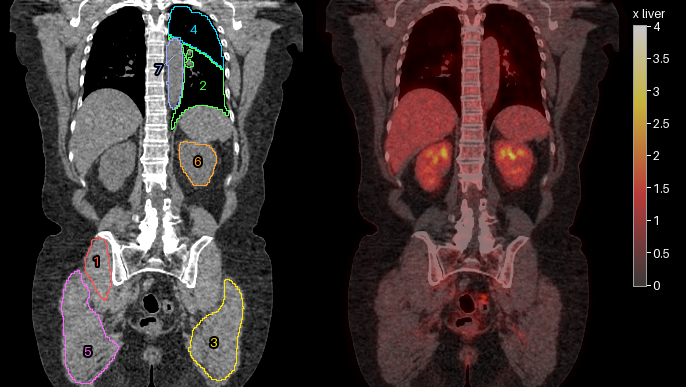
PET/CT with FDG, coronal slice; left: CT; right: fused PET/CT.
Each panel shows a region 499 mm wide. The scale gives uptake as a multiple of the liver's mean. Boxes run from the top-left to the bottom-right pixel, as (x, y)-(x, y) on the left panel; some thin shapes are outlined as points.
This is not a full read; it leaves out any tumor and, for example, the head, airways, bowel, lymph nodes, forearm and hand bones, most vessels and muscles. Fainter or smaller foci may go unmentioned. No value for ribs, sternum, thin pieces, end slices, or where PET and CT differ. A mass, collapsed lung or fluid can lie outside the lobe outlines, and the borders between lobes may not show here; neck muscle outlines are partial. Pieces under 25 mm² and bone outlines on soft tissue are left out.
The plane lies in the back part of the trunk.
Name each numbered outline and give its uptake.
1: right gluteus medius, about 0.3 x liver
2: lower lobe of the left lung, about 0.4 x liver
3: left gluteus maximus, about 0.3 x liver
4: upper lobe of the left lung, about 0.3 x liver
5: right gluteus maximus, about 0.3 x liver
6: left kidney, about 1.4 x liver
7: aorta, about 0.8 x liver
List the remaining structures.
Right kidney: (98, 142)-(134, 191); about 1.4 x liver
Liver: (72, 89)-(140, 176); here 1.0 times the whole liver's mean
Lower lobe of the right lung: (83, 45)-(144, 115); about 0.4 x liver
Upper lobe of the right lung: (89, 7)-(143, 59); about 0.3 x liver
Spleen: (180, 107)-(233, 143); about 0.9 x liver
Left gluteus medius: (197, 245)-(221, 295); about 0.3 x liver
Left psoas muscle: (169, 169)-(182, 200)
Right psoas muscle: (130, 170)-(140, 209); about 0.2 x liver
Left iliac bone: outline (202, 236) (210, 236) (211, 239) (203, 246) (196, 257) (195, 282) (192, 288) (188, 288) (181, 280) (190, 260) (190, 248); about 0.5 x liver
Right iliac bone: outline (99, 232) (111, 233) (112, 238) (119, 245) (121, 266) (126, 276) (126, 279) (122, 280) (119, 285) (115, 285) (112, 282) (112, 248) (104, 238) (98, 235); about 0.6 x liver
Sacrum: (120, 242)-(187, 279); about 0.5 x liver
Left scapula: outline (223, 0) (226, 0) (232, 4) (234, 9) (234, 20) (240, 22) (240, 27) (237, 30) (235, 30) (233, 27) (232, 9) (229, 4) (225, 3)
Right scapula: outline (83, 0) (87, 0) (82, 4) (79, 9) (78, 24) (76, 27) (73, 27) (70, 22) (71, 19) (77, 17) (80, 3)
Vertebrae (parts of 17 levels): (146, 0)-(150, 2) and (136, 0)-(150, 9) and (158, 0)-(171, 8) and (147, 15)-(163, 28) and (147, 29)-(164, 42) and (146, 44)-(163, 55) and (146, 57)-(162, 69) and (145, 70)-(162, 83) and (144, 85)-(163, 97) and (145, 98)-(165, 110) and (145, 113)-(166, 125) and (144, 128)-(167, 141) and (141, 144)-(168, 160) and (141, 161)-(167, 176) and (143, 177)-(165, 191) and (163, 198)-(170, 209) and (144, 199)-(150, 209) and (140, 210)-(156, 232) and (162, 210)-(181, 231) and (132, 215)-(138, 222) and (138, 226)-(154, 242) and (162, 227)-(185, 244); about 0.7 x liver
Right ribs: outline (127, 0) (135, 0) (136, 5) (118, 6) (117, 8) (106, 12) (112, 6) (112, 4) (121, 3) (122, 1) and (143, 15)-(146, 20) and (92, 21)-(97, 28) and (145, 28)-(146, 33) and (87, 34)-(92, 40) and (84, 47)-(89, 53) and (80, 60)-(84, 69) and (80, 75)-(82, 85) and (77, 97)-(81, 107) and (71, 120)-(74, 131) and (69, 151)-(72, 160) and (80, 179)-(84, 185)
Left ribs: (173, 0)-(199, 6) and (165, 13)-(168, 18) and (210, 15)-(215, 20) and (218, 26)-(222, 33) and (165, 28)-(167, 33) and (221, 40)-(226, 46) and (224, 53)-(228, 61) and (225, 67)-(228, 77) and (225, 88)-(229, 97) and (229, 110)-(232, 121) and (235, 142)-(238, 154) and (227, 176)-(229, 184)
On PET there is increased uptake at (185, 148)-(198, 159) and (202, 151)-(206, 154), in or next to the left kidney (highest among them: up to 3.3 x liver). On PET there is increased uptake at (112, 151)-(114, 154), (117, 155)-(120, 162) and (124, 148)-(130, 157), in or next to the right kidney (brightest of these: up to 2.7 x liver).